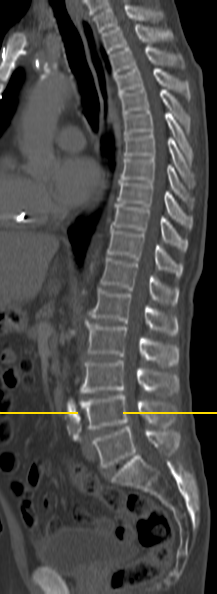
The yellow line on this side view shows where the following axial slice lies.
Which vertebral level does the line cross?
Level: L4.
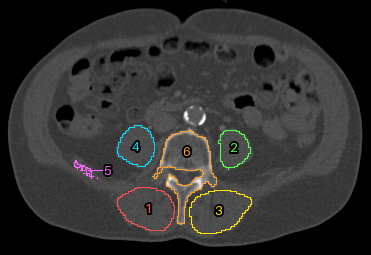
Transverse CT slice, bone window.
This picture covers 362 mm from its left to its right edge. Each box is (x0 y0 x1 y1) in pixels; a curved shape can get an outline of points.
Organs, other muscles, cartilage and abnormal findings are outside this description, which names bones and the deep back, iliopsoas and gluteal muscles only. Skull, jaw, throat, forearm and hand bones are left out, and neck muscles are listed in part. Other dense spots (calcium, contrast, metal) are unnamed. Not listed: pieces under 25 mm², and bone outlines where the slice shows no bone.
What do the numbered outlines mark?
1: right deep back muscles
2: left psoas
3: left deep back muscles
4: right psoas
5: right ilium
6: L4 vertebra